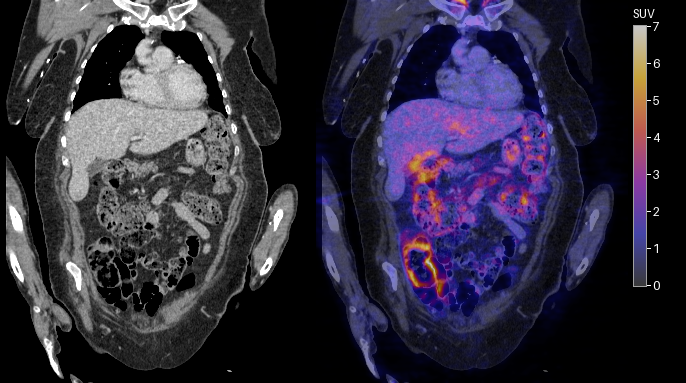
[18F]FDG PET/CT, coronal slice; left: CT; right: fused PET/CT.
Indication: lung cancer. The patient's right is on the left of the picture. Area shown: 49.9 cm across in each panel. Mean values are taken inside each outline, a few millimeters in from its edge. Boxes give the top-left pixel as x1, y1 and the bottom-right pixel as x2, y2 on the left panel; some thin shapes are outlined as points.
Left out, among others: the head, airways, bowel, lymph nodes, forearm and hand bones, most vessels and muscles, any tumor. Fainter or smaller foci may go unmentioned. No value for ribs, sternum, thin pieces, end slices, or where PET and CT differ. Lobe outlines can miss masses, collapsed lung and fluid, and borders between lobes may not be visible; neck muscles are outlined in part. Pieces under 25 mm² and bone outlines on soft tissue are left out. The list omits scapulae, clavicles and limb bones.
The plane lies in the front part of the trunk.
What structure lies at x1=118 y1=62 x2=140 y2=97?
Right atrium, SUVmean about 1.1.
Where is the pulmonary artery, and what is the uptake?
At x1=153 y1=46 x2=170 y2=56; SUVmean about 1.5.
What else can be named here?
Stomach: x1=185 y1=138 x2=205 y2=165; SUVmean about 3.0
Gallbladder: x1=87 y1=157 x2=106 y2=176; overlapped by the focus
Right ribs: x1=122 y1=16 x2=129 y2=23 and x1=107 y1=24 x2=111 y2=31 and x1=91 y1=44 x2=95 y2=51 and x1=82 y1=59 x2=85 y2=67 and x1=76 y1=76 x2=81 y2=82 and x1=70 y1=91 x2=75 y2=99 and x1=65 y1=111 x2=69 y2=120 and x1=62 y1=136 x2=64 y2=146 and x1=62 y1=156 x2=67 y2=163
Right hip bone: x1=65 y1=261 x2=81 y2=290; SUVmean about 1.2
Portal and splenic vein: x1=129 y1=136 x2=142 y2=140
Left ribs: x1=182 y1=22 x2=184 y2=27 and x1=197 y1=32 x2=201 y2=40 and x1=208 y1=56 x2=212 y2=62 and x1=216 y1=74 x2=220 y2=80 and x1=222 y1=89 x2=225 y2=96 and x1=225 y1=104 x2=229 y2=113 and x1=232 y1=123 x2=235 y2=131 and x1=235 y1=146 x2=238 y2=154
Left ventricle: x1=171 y1=69 x2=199 y2=103; SUVmean about 1.3
Right upper lobe: x1=85 y1=26 x2=142 y2=65; SUVmean about 0.4
Myocardium: x1=157 y1=62 x2=205 y2=108; SUVmean about 1.3
Left upper lobe: outline 164,30 189,31 196,35 215,74 225,112 214,109 209,105 210,93 207,90 208,86 204,81 204,76 197,71 191,62 183,60 179,54 164,43 161,37; SUVmean about 0.5
Sternum: x1=142 y1=15 x2=173 y2=29
Left lower lobe: x1=223 y1=112 x2=226 y2=116
Pancreas: x1=132 y1=161 x2=156 y2=176; SUVmean about 1.9
Liver: x1=66 y1=98 x2=206 y2=200; SUVmean about 1.9 away from the focus
Aorta: x1=135 y1=38 x2=151 y2=65
Right middle lobe: x1=73 y1=61 x2=125 y2=110; SUVmean about 0.4
Right ventricle: x1=135 y1=55 x2=172 y2=107; SUVmean about 1.3
Focal uptake in the lower neck or upper chest, right of the midline, at x1=136 y1=0 x2=151 y2=6: peak SUV 6.0 in this picture. A focus of increased uptake lies at the edge of the gallbladder, at x1=92 y1=154 x2=117 y2=182; peak SUV 5.9 in this picture. A focus of increased uptake lies in the liver, at x1=109 y1=151 x2=117 y2=155; peak SUV 4.9 in this picture.
There is increased uptake outside the named organs at x1=91 y1=268 x2=106 y2=286, x1=113 y1=191 x2=123 y2=208, x1=205 y1=193 x2=210 y2=203, x1=98 y1=194 x2=102 y2=200 and x1=119 y1=212 x2=121 y2=220 (highest among them: peak SUV 6.1 in this picture). Uptake is also increased at x1=87 y1=240 x2=126 y2=293 (peak over SUV 7, where the scale ends).